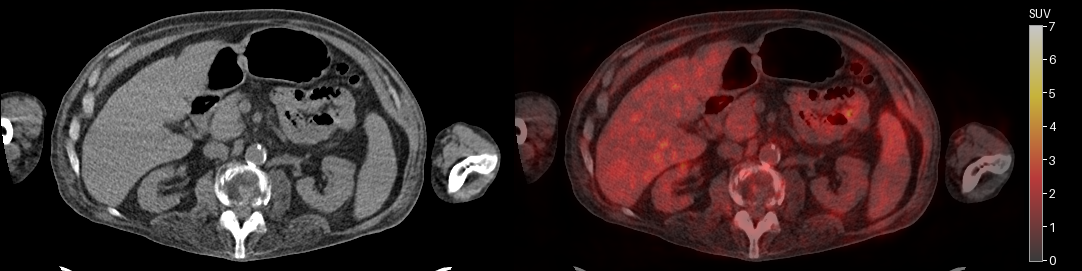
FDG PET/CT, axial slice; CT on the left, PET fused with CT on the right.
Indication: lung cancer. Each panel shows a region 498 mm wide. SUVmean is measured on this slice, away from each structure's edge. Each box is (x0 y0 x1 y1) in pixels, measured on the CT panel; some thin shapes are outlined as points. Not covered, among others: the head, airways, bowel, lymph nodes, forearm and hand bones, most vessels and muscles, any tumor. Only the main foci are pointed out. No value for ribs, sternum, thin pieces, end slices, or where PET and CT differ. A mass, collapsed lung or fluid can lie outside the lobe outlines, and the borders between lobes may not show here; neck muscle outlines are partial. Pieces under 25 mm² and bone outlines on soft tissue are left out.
The slice passes through the abdomen.
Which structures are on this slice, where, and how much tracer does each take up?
[{"structure": "left kidney", "location": "(295 156 354 212)", "uptake": "SUVmean about 1.3"}, {"structure": "right kidney", "location": "(137 166 179 212)", "uptake": "SUVmean about 1.7"}, {"structure": "liver", "location": "(81 40 225 205)", "uptake": "SUVmean about 1.8"}, {"structure": "pancreas", "location": "(211 91 245 139)", "uptake": "SUVmean about 1.6"}, {"structure": "spleen", "location": "(352 112 397 219)", "uptake": "SUVmean about 1.6"}, {"structure": "stomach", "location": "(209 26 333 95)", "uptake": "SUVmean about 0.2"}, {"structure": "aorta", "location": "(244 145 265 164)", "uptake": "SUVmean about 1.4"}, {"structure": "inferior vena cava", "location": "(203 140 227 158)", "uptake": "SUVmean about 1.1"}, {"structure": "left deep back muscles", "location": "(249 226 311 256)", "uptake": "SUVmean about 0.6"}, {"structure": "right deep back muscles", "location": "(178 225 231 255)", "uptake": "SUVmean about 0.5"}, {"structure": "left psoas", "location": "(274 172 288 212)", "uptake": "SUVmean about 0.8"}, {"structure": "right psoas", "location": "(195 176 213 210)", "uptake": "SUVmean about 1.1"}, {"structure": "left humerus", "location": "(449 154 496 191)", "uptake": "SUVmean about 0.5"}, {"structure": "right humerus", "location": "(0 118 12 143)"}, {"structure": "vertebrae (parts of two levels)", "location": "outline 251,165 257,169 257,173 254,170 238,171 230,179 224,179 222,185 229,200 245,202 224,204 215,192 220,168 and (258 176 270 192) and (261 189 270 204) and (220 211 234 224) and (252 213 265 232) and (226 217 257 258)", "uptake": "SUVmean about 1.5"}, {"structure": "right ribs", "location": "(69 156 77 173) and (109 209 120 215)"}]